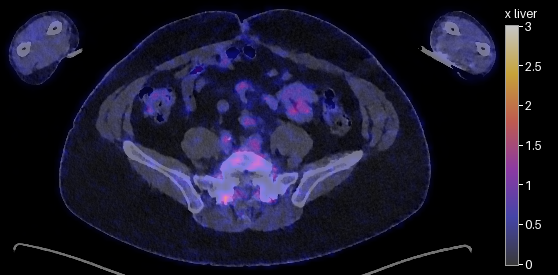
PET/CT with FDG, axial slice; PET fused with CT.
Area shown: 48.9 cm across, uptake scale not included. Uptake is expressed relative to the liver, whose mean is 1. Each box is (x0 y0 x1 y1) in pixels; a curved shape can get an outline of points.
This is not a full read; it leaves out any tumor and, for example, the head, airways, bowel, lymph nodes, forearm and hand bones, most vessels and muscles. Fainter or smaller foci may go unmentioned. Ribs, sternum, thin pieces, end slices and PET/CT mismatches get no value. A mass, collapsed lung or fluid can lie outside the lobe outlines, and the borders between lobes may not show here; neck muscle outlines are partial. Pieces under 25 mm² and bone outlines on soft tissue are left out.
Level of the iliac crests.
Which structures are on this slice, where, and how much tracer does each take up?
The left iliac artery is at (249 133 261 142). Right iliac artery: (220 130 231 140). Left iliac vein at (239 137 261 151). The right common iliac vein is at (220 141 230 152). Left deep back muscles (254 201 295 229): mean uptake 0.3 times the liver's. Right deep back muscles, (202 204 242 229), mean uptake 0.3 times the liver's. The left gluteus medius is at (312 173 348 197), mean uptake 0.2 times the liver's. Right gluteus medius outline 131,161 161,173 175,184 181,192 182,202 177,202 137,176 129,166: mean uptake 0.2 times the liver's. Left psoas (271 124 308 159): mean uptake 0.2 times the liver's. Right psoas (183 129 218 159): mean uptake 0.1 times the liver's. Right iliacus: (149 150 185 169). Left ilium outline 359,150 361,157 353,165 320,180 301,206 292,202 292,194 303,173 327,166: mean uptake 0.3 times the liver's. The right ilium is at outline 125,141 131,141 157,163 187,175 201,198 201,209 192,213 182,190 175,183 162,172 131,159 123,148, mean uptake 0.4 times the liver's. Sacrum, (194 175 239 200) and (251 172 296 199), mean uptake 0.5 times the liver's. Vertebra (220 152 270 174) and (260 198 270 202): mean uptake 0.9 times the liver's.